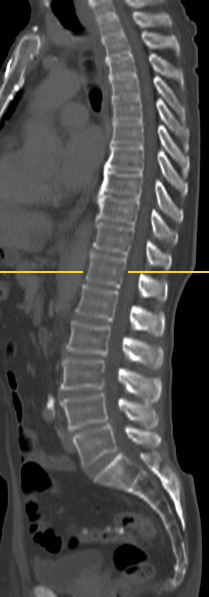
The yellow line on this side view shows where the following axial slice lies.
The line crosses the T12 vertebral body.
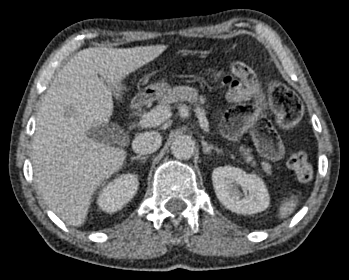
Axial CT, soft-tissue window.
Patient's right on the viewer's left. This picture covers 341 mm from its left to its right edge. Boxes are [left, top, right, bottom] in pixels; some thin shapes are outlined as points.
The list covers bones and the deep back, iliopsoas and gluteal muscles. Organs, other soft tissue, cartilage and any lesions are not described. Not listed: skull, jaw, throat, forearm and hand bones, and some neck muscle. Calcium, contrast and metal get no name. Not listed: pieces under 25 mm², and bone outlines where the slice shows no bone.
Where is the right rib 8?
At [26, 117, 33, 135].
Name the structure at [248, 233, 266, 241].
Left rib 11.
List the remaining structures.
T12: [151, 161, 203, 232]
Right rib 12: [138, 201, 148, 214]
Right rib 9: [23, 160, 32, 182]
Left rib 10: [290, 208, 306, 227]
Left rib 9: [319, 156, 326, 176]
Right rib 7: [37, 83, 44, 91]
Left paraspinal muscles: [185, 220, 244, 253]
Left rib 12: [203, 200, 212, 213]
Right rib 10: [48, 213, 67, 232]
Left rib 8: [313, 116, 321, 131]
Right rib 11: [90, 234, 107, 241]
Right paraspinal muscles: [107, 223, 170, 255]